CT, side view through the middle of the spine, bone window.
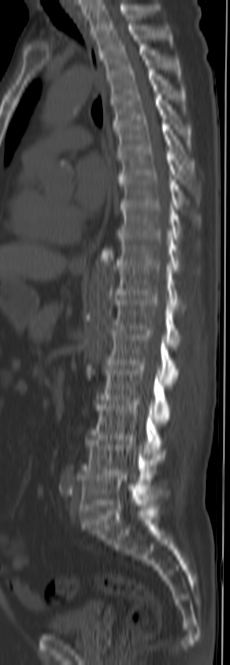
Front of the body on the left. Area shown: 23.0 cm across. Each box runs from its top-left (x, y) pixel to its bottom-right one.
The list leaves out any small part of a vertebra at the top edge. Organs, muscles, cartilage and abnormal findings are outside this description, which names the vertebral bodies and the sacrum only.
Vertebral bodies, top to bottom:
- C7: (81, 0) to (99, 9) (cut by the top edge)
- T1: (89, 9) to (110, 29)
- T2: (97, 30) to (119, 49)
- T3: (104, 50) to (129, 74)
- T4: (110, 74) to (136, 99)
- T5: (114, 98) to (143, 124)
- T6: (116, 125) to (148, 149)
- T7: (122, 150) to (154, 174)
- T8: (120, 175) to (140, 204)
- T9: (125, 208) to (159, 229)
- T10: (120, 240) to (156, 264)
- T11: (119, 270) to (156, 294)
- T12: (118, 300) to (154, 329)
- L1: (108, 335) to (147, 364)
- L2: (104, 370) to (141, 404)
- L3: (97, 408) to (136, 439)
- L4: (89, 440) to (128, 474)
- L5: (81, 475) to (118, 509)
- Sacrum and coccyx: (82, 505) to (200, 649)